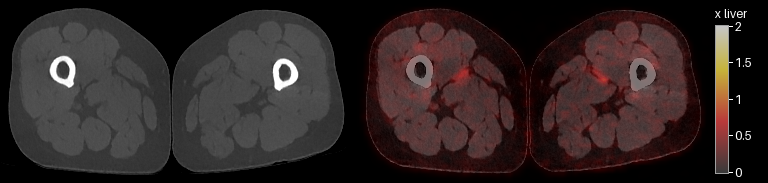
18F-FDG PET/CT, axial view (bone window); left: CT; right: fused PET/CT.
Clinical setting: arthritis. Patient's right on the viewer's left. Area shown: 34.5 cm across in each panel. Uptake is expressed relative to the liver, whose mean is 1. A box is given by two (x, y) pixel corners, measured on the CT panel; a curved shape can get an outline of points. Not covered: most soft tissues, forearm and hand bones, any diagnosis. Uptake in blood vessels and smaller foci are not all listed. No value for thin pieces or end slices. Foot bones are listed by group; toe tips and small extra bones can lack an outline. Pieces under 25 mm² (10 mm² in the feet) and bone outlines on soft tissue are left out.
Thighs.
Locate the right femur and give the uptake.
At (49, 54)-(76, 87); about 0.1 x liver.
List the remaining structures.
Left femur: (272, 55)-(299, 90); about 0.1 x liver